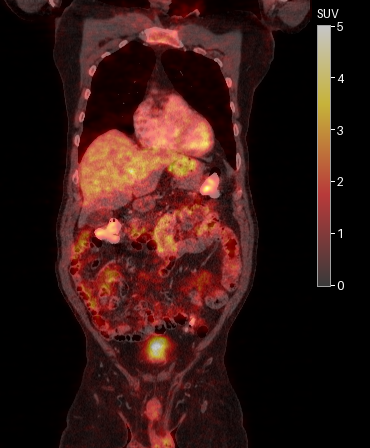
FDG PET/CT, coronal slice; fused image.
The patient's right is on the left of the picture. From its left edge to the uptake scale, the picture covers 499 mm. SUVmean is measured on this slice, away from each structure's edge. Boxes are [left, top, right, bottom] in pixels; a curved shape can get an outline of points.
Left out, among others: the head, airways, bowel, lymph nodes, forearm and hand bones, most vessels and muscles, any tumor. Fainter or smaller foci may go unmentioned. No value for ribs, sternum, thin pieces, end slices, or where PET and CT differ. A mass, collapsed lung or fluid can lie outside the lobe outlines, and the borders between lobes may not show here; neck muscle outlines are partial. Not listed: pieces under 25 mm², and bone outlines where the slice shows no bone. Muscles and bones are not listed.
The plane lies in the front part of the trunk.
Outlined structures:
Urinary bladder: [149, 345, 163, 362]; peak over SUV 5, where the scale ends
Gallbladder: [86, 208, 111, 226]; SUVmean about 1.1
Liver: [77, 129, 184, 227]; SUVmean about 2.2
Right lower lobe: outline 103,131 89,142 79,160 80,138
Right middle lobe: [82, 101, 137, 137]; SUVmean about 0.4
Left upper lobe: [161, 49, 234, 167]; SUVmean about 0.3
Right upper lobe: [88, 42, 154, 102]; SUVmean about 0.3
Stomach: [172, 157, 203, 189] and [132, 196, 154, 210]; SUVmean about 2.0
Myocardium: [174, 112, 215, 155]; SUVmean about 2.0
Right atrium: [131, 99, 150, 143]; SUVmean about 1.5
Left ventricle: [185, 121, 209, 150]; SUVmean about 2.5
Right ventricle: [145, 97, 192, 150]; SUVmean about 2.0
Portal and splenic vein: [129, 175, 138, 182]
Pulmonary artery: [171, 95, 178, 97]
Increased uptake in or close to the urinary bladder lies at [150, 339, 162, 354]; peak over SUV 5, where the scale ends.